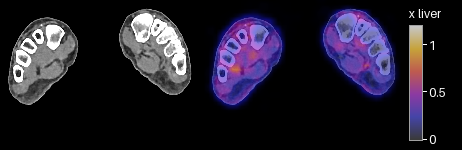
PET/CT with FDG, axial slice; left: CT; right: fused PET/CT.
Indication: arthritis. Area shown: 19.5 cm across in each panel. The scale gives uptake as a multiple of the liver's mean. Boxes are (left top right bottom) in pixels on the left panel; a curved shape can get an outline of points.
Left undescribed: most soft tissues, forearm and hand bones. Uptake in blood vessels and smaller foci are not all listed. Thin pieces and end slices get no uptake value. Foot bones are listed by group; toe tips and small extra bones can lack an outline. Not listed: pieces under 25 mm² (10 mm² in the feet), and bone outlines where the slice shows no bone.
Ankle or foot level.
Left metatarsal bones (131 13 185 74): mean uptake 0.2 times the liver's. Right metatarsal bones outline 51,24 58,25 64,32 58,46 50,49 46,43 39,44 24,68 23,80 17,83 13,67 20,44 36,28: mean uptake 0.3 times the liver's.